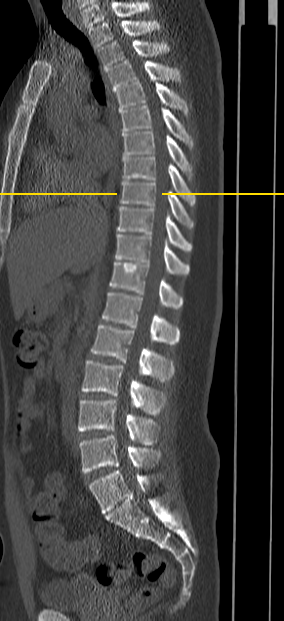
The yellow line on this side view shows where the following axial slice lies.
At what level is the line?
The line runs through the body of T9.
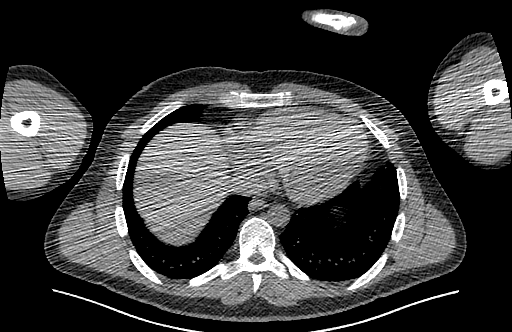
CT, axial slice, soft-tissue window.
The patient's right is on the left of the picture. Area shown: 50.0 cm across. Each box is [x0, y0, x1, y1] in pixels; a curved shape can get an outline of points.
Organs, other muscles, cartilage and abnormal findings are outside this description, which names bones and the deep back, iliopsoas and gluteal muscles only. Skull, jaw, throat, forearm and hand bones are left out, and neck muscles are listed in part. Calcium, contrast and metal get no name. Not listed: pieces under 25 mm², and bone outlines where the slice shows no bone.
Part of T8: [252, 274, 260, 289]. T9: [221, 217, 287, 278]. Left rib 5: [361, 116, 388, 147]. Left rib 6: [397, 168, 407, 198]. Left rib 7: [392, 214, 404, 241]. The left rib 8 is at outline 385,254 384,264 370,279 353,289 348,289. Left rib 9 at [278, 253, 307, 279]. The right rib 5 is at [141, 105, 176, 132]. Right rib 6: [117, 154, 128, 189]. The right rib 7 is at [115, 207, 126, 235]. The right rib 8 is at [131, 251, 160, 283]. Right rib 9 at outline 222,262 226,264 220,274 203,283 191,284 191,280 194,277 206,273. Sternum: [240, 93, 283, 106]. The left humerus is at [483, 79, 507, 105]. Right humerus at [11, 110, 40, 136]. Left paraspinal muscles at [261, 274, 311, 301]. The right paraspinal muscles are at [206, 274, 251, 298].